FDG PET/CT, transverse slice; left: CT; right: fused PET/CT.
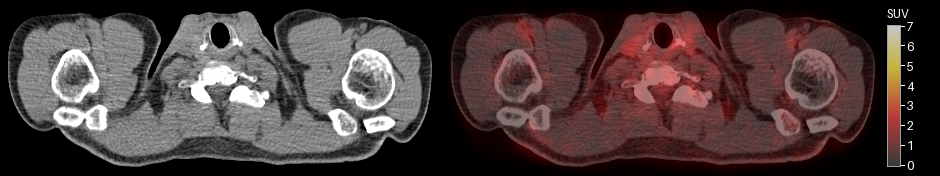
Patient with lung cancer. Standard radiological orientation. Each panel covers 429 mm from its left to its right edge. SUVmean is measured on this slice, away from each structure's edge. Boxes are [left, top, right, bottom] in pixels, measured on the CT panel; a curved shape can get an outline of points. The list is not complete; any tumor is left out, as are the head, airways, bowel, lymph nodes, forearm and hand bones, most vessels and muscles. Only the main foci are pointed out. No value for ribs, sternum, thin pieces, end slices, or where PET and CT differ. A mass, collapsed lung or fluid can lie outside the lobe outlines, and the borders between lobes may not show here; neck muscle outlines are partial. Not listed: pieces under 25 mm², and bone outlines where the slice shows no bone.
The slice passes through the thoracic inlet.
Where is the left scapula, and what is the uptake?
At [364, 116, 393, 132]; SUVmean about 0.5.
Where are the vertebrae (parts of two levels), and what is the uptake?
Outline 222,65 233,72 255,76 256,80 237,75 232,83 203,84 202,89 210,101 194,97 190,86 179,86 185,79 198,81 200,73 207,68 and [233, 87, 264, 106] and [230, 93, 239, 100]; SUVmean about 1.6.
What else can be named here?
Right deep back muscles: [182, 104, 213, 132]; SUVmean about 0.9
Left humerus: [342, 49, 394, 109]; SUVmean about 0.5
Left deep back muscles: [228, 105, 256, 137]; SUVmean about 0.9
Right humerus: [52, 49, 98, 104]; SUVmean about 0.6
Right scapula: [54, 104, 89, 126]; SUVmean about 0.4
Right clavicle: [86, 106, 107, 129]; SUVmean about 0.7
Left rib: [260, 92, 267, 98]
Left clavicle: [327, 109, 355, 135]; SUVmean about 1.0